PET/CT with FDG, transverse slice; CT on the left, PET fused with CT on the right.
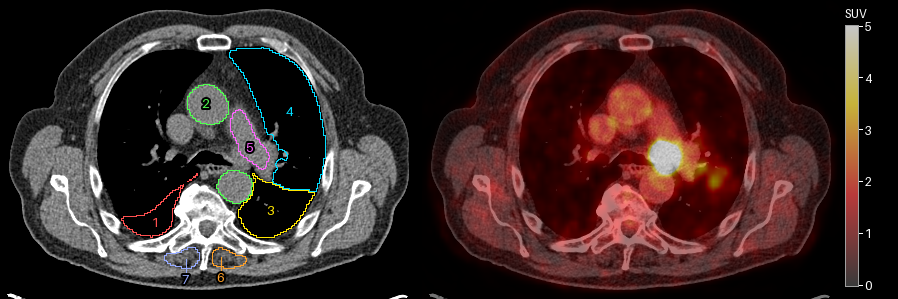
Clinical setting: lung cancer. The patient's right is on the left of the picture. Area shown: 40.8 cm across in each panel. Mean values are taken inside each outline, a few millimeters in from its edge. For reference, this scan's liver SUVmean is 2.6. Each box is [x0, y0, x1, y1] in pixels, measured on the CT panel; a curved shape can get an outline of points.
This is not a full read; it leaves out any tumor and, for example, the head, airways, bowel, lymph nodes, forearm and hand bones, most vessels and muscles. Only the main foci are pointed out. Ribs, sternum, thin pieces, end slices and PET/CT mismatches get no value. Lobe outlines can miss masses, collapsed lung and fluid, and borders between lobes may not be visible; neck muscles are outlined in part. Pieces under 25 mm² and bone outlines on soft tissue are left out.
The slice passes through the chest.
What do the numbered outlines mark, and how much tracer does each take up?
1: right lower lobe, SUVmean 0.8, well below the liver
2: aorta, SUVmean 2.0, below the liver
3: left lower lobe, SUVmean 0.9, well below the liver
4: left upper lobe, SUVmean 0.7, well below the liver
5: pulmonary artery, SUVmean 2.0 outside the focus, below the liver
6: left deep back muscles, SUVmean 0.6
7: right deep back muscles, SUVmean 0.7
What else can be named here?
Right upper lobe: [98, 50, 211, 217]; SUVmean 0.6, well below the liver
Left scapula: outline 357,180 367,182 370,185 369,189 352,201 346,221 323,238 320,251 313,255 324,233 345,217 352,185; SUVmean 1.0
Right scapula: outline 53,175 62,175 66,178 70,209 78,221 85,223 95,230 99,243 105,252 104,256 98,252 98,241 92,230 88,226 78,225 72,218 65,194 55,189 50,182; SUVmean 1.1
Sternum: [197, 34, 230, 49]
Vertebrae (parts of two levels): [185, 184, 231, 218] and outline 193,219 202,219 197,222 197,229 206,239 218,228 218,221 222,222 223,231 245,249 236,252 219,241 192,241 179,251 170,251 173,242 190,231 and [200, 244, 211, 269]; SUVmean 1.6
Right ribs: outline 141,50 143,54 132,61 115,79 106,96 100,117 96,120 99,101 110,79 127,58 and [90, 167, 102, 197] and [101, 212, 120, 232] and outline 181,217 188,219 188,229 163,251 140,251 130,246 167,234 180,223
Left ribs: [289, 50, 316, 89] and [323, 153, 332, 191] and [295, 212, 317, 237] and outline 232,215 233,225 238,230 254,239 272,242 280,248 273,252 251,252 227,230 225,223
There is a focus of increased uptake at the edge of the pulmonary artery (peak above SUV 5, the top of the scale), at [226, 140, 259, 174].